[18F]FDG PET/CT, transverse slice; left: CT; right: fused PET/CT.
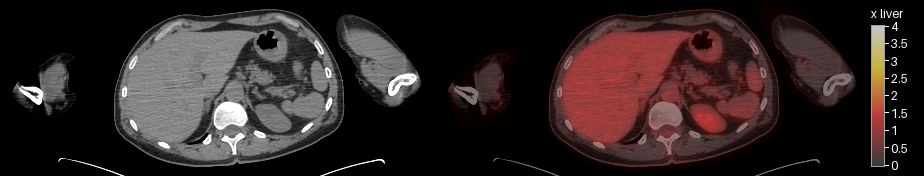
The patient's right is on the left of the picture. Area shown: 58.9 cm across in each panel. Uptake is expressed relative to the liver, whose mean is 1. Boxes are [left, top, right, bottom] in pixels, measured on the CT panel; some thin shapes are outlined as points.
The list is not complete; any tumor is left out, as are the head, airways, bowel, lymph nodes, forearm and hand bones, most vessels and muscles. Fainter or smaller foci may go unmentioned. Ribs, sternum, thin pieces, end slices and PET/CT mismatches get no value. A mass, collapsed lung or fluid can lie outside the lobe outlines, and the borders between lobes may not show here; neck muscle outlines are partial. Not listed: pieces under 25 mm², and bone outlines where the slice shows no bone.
Abdominal level.
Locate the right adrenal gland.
At [203, 97, 212, 116].
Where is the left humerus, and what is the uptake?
At [388, 73, 415, 95]; mean uptake 0.2 times the liver's.
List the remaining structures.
Vertebra: [214, 103, 247, 128] and outline 239,133 241,133 243,137 235,144 236,153 232,153 230,144 227,141 221,139 225,136 233,139; mean uptake 0.4 times the liver's
Right lower lobe: [193, 134, 205, 142]
Left adrenal gland: [252, 90, 263, 98]
Left ribs: [315, 40, 322, 53] and [326, 68, 330, 76] and [326, 98, 331, 109] and [303, 123, 311, 131] and [254, 131, 264, 137]
Left kidney: [256, 105, 289, 131]; mean uptake 1.3 times the liver's
Spleen: [280, 90, 324, 119] and [310, 62, 324, 88]; mean uptake 0.7 times the liver's
Right humerus: [20, 86, 42, 104]; mean uptake 0.1 times the liver's
Right deep back muscles: [183, 142, 229, 158]; mean uptake 0.2 times the liver's
Left deep back muscles: [239, 138, 286, 154]; mean uptake 0.2 times the liver's
Pancreas: [250, 66, 269, 83] and [278, 88, 291, 95]
Right ribs: [129, 55, 136, 68] and [122, 86, 125, 96] and [130, 120, 136, 129] and [203, 135, 211, 143] and [158, 142, 168, 147]
Inferior vena cava: [204, 87, 218, 97]; mean uptake 0.9 times the liver's
Stomach: [253, 30, 286, 62]; mean uptake 0.6 times the liver's
Portal and splenic vein: [268, 89, 279, 94] and [195, 71, 201, 78]
Liver: [127, 30, 257, 142]; here 1.1 times the whole liver's mean
Aorta: [225, 85, 243, 101]; mean uptake 0.8 times the liver's